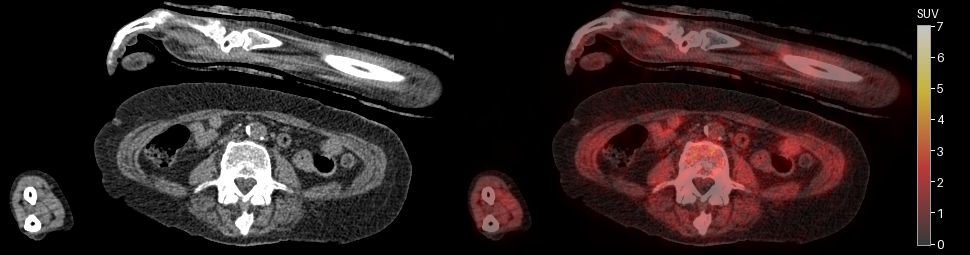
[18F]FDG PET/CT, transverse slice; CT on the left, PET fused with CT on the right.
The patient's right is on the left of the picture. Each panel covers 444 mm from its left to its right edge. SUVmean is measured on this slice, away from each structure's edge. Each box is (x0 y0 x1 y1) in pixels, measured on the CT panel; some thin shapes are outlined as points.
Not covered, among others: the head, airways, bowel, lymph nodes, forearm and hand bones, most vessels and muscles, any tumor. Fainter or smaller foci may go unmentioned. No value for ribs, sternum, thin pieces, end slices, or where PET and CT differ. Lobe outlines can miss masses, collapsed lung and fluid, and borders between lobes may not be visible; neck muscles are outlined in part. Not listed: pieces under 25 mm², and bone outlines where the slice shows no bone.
The slice passes through the abdomen.
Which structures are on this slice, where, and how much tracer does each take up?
Anatomy and uptake:
- Aorta: (246 122 267 138); SUVmean 1.4
- Left deep back muscles: (254 194 302 232); SUVmean 1.3
- Right deep back muscles: (189 193 236 233); SUVmean 1.3
- Left psoas: (275 153 297 186); SUVmean 2.1
- Right psoas: (191 154 216 183); SUVmean 1.9
- Vertebrae (parts of two levels): (195 142 287 203) and (225 193 236 203) and (252 194 264 203) and (235 213 253 233); SUVmean 2.0